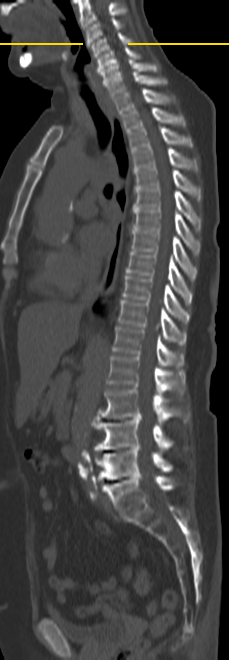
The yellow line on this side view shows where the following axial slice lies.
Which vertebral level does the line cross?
The line crosses the C4 vertebral body.
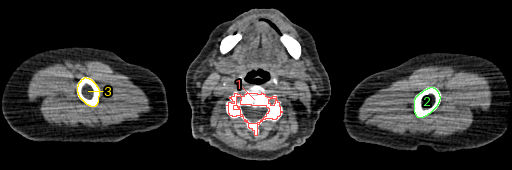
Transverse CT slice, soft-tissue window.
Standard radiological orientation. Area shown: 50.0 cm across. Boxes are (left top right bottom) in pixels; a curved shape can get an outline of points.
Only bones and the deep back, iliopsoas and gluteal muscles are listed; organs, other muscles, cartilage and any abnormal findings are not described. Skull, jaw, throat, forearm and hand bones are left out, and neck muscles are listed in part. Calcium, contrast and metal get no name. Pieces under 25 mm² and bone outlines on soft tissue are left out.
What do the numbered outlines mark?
1: C4 vertebra
2: left humerus
3: right humerus